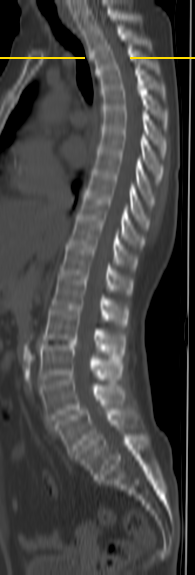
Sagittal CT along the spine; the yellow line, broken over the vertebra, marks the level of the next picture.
The slice is at T3.
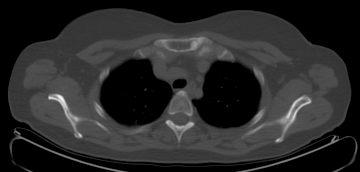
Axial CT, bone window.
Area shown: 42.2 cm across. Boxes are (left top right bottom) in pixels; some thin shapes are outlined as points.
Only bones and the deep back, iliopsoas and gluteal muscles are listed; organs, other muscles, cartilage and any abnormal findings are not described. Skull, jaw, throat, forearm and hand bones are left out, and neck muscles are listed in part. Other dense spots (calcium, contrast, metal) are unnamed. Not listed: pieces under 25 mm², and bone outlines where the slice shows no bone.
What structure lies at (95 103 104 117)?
Right 3rd rib.
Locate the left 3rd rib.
At (251 110 263 125).
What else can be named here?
Right deep back muscles: (151 126 175 143)
Left scapula: outline 302,94 310,95 311,102 298,110 295,122 282,140 276,140 282,133 281,126 262,126 251,131 282,114
Left clavicle: (197 45 208 56)
Right scapula: outline 53,92 61,94 74,112 95,119 104,128 92,121 82,120 76,125 81,135 77,137 60,104 48,98
Right 4th rib: (131 126 148 133)
Sternum: (159 37 203 51)
T3 vertebra: (168 92 192 116) and (166 120 193 140)
Left deep back muscles: (183 128 206 144)
Left 1st rib: (219 51 233 61)
Right clavicle: (155 48 166 58)
Right 2nd rib: (100 69 108 81)
Left 2nd rib: (254 68 263 85)
Right 1st rib: (137 51 143 57)